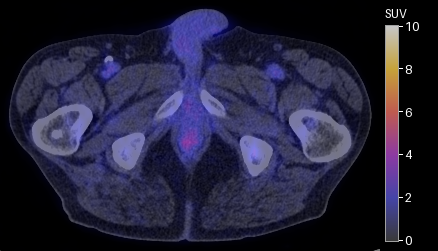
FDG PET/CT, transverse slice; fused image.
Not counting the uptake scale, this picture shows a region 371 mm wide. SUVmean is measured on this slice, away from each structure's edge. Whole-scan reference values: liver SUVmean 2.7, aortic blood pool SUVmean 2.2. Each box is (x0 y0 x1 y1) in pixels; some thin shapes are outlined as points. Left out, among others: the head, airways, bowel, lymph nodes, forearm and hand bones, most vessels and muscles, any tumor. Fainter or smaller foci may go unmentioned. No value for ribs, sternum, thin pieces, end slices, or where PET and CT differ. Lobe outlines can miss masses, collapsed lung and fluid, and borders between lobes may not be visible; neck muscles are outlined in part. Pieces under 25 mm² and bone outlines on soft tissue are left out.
Pelvis.
Left gluteus maximus (206 168 319 226): SUVmean 0.6. Right gluteus maximus, (67 165 171 223), SUVmean 0.6. Left iliopsoas, (286 85 314 107), SUVmean 0.6. Right iliopsoas, (67 76 98 101), SUVmean 0.7. Left ischium (240 136 271 175): SUVmean 1.4. Left inferior pubic (ischiopubic) ramus, (200 87 225 120), SUVmean 1.1. Right ischium (112 133 145 169): SUVmean 1.2. Right inferior pubic (ischiopubic) ramus, (155 91 182 120), SUVmean 1.3. The left femur is at (289 109 350 161), SUVmean 0.7. Right femur (32 104 92 155): SUVmean 0.8.